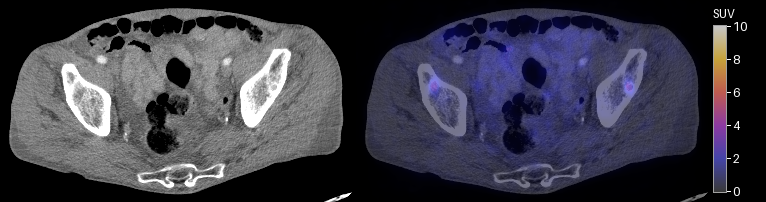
18F-FDG PET/CT, transverse slice; left: CT; right: fused PET/CT.
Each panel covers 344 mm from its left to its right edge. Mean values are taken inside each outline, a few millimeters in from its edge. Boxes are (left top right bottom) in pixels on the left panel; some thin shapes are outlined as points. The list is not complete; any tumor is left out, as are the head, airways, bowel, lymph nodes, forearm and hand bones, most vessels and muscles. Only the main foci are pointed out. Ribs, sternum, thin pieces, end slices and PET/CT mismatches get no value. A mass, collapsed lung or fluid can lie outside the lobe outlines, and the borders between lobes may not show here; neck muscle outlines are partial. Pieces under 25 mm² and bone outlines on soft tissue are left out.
Pelvic level.
Outlined structures:
- Left iliac artery: (223 57 231 65)
- Right iliac artery: (97 55 105 63)
- Left iliac vein: (221 66 230 76)
- Right iliac vein: (107 61 119 72)
- Left gluteus maximus: outline 314,117 317,121 316,136 308,145 245,173 234,176 226,173 227,167 250,154 264,141; SUVmean about 0.5
- Right gluteus maximus: outline 21,135 52,143 73,144 98,157 117,161 133,172 136,182 118,182 60,160 47,159 30,151; SUVmean about 0.4
- Left gluteus medius: outline 317,47 327,53 333,66 333,94 310,119 273,134 266,133 275,115 311,82 312,67 309,63 312,50; SUVmean about 0.4
- Right gluteus medius: (14 75 62 140); SUVmean about 0.4
- Left gluteus minimus: outline 304,47 311,52 302,86 269,116 269,109 291,77 295,53; SUVmean about 0.5
- Right gluteus minimus: outline 41,69 48,70 54,91 77,118 80,128 55,116 38,99 37,78; SUVmean about 0.4
- Left iliopsoas: outline 281,32 290,33 290,40 272,49 265,62 250,76 238,79 232,71 237,55 267,43; SUVmean about 0.7
- Right iliopsoas: (49 49 111 88); SUVmean about 0.7
- Left ilium: (240 49 290 126); SUVmean about 1.0
- Right ilium: (61 64 110 136); SUVmean about 0.9
- Sacrum: (138 164 223 186); SUVmean about 0.5